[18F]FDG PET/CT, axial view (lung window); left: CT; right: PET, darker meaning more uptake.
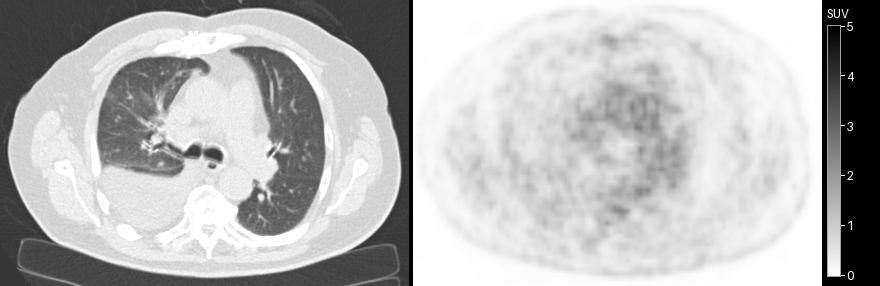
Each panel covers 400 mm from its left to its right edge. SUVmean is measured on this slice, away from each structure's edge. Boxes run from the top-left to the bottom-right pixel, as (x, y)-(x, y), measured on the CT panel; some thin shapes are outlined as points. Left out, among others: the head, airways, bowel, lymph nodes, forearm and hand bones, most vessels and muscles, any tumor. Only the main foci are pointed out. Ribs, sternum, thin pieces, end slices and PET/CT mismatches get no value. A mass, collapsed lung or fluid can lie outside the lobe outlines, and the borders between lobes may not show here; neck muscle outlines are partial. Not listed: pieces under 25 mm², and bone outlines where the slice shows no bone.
Thoracic level.
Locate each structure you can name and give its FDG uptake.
[{"structure": "left lower lobe", "location": "(237, 173)-(320, 235)", "uptake": "SUVmean 0.6"}, {"structure": "right lower lobe", "location": "(156, 167)-(182, 175)"}, {"structure": "left upper lobe", "location": "(231, 47)-(325, 178)", "uptake": "SUVmean 0.5"}, {"structure": "right upper lobe", "location": "(97, 56)-(210, 173)", "uptake": "SUVmean 0.7"}, {"structure": "aorta", "location": "(186, 79)-(223, 116) and (220, 167)-(251, 200)", "uptake": "SUVmean 1.7"}, {"structure": "pulmonary artery", "location": "(209, 82)-(274, 178) and (187, 131)-(196, 135)", "uptake": "SUVmean 1.8"}, {"structure": "left deep back muscles", "location": "(215, 242)-(246, 260)", "uptake": "SUVmean 0.7"}, {"structure": "right deep back muscles", "location": "(166, 242)-(202, 258)", "uptake": "SUVmean 0.5"}, {"structure": "left scapula", "location": "outline (359, 159) (366, 162) (365, 171) (353, 180) (341, 202) (327, 212) (328, 208) (338, 200) (341, 193) (349, 185) (354, 164)"}, {"structure": "right scapula", "location": "outline (64, 160) (71, 165) (78, 195) (88, 210) (97, 218) (98, 224) (77, 198) (71, 179) (56, 170) (55, 164)", "uptake": "SUVmean 1.1"}, {"structure": "sternum", "location": "(190, 32)-(225, 54)"}, {"structure": "vertebrae (parts of two levels)", "location": "(187, 185)-(231, 221) and (192, 221)-(206, 238) and (212, 221)-(243, 246) and (193, 236)-(214, 257)", "uptake": "SUVmean 1.5"}, {"structure": "right ribs", "location": "(92, 137)-(99, 173) and (98, 193)-(108, 213) and (157, 218)-(190, 242) and (118, 225)-(139, 240)"}, {"structure": "left ribs", "location": "(286, 50)-(322, 98) and (324, 125)-(333, 149) and (320, 168)-(330, 200) and outline (229, 217) (233, 217) (244, 230) (262, 237) (280, 236) (303, 225) (307, 227) (290, 243) (252, 246) (228, 232) (225, 221)"}]